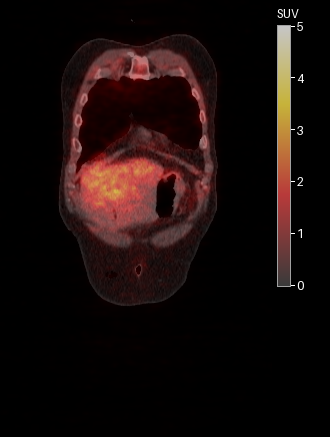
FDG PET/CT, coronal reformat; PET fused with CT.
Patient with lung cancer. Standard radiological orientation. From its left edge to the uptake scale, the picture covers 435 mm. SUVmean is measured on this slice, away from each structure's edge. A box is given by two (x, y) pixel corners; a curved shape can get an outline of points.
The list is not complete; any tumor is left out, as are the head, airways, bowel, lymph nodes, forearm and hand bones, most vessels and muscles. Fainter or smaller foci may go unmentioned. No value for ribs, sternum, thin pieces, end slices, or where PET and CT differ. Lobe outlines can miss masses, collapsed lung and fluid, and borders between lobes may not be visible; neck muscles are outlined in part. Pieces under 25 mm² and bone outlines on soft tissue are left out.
The plane lies in the front part of the trunk.
[{"structure": "liver", "location": "(79, 159)-(162, 230)", "uptake": "mean SUV 1.8"}, {"structure": "lower lobe of the right lung", "location": "(77, 161)-(83, 170)"}, {"structure": "middle lobe of the right lung", "location": "(79, 113)-(129, 160)", "uptake": "mean SUV 0.3"}, {"structure": "upper lobe of the left lung", "location": "(132, 77)-(201, 147)", "uptake": "mean SUV 0.3"}, {"structure": "upper lobe of the right lung", "location": "(82, 77)-(131, 113)", "uptake": "mean SUV 0.4"}, {"structure": "stomach with its contents", "location": "(154, 173)-(185, 217)", "uptake": "mean SUV 0.3"}, {"structure": "right ventricle", "location": "(137, 128)-(158, 142)"}, {"structure": "sternum", "location": "(130, 56)-(148, 78)"}, {"structure": "right ribs", "location": "(94, 69)-(100, 78) and (80, 94)-(86, 104) and (74, 116)-(81, 125) and (73, 139)-(80, 151)"}, {"structure": "left ribs", "location": "(179, 68)-(184, 76) and (193, 88)-(198, 98) and (200, 111)-(205, 121) and (200, 135)-(206, 147)"}]